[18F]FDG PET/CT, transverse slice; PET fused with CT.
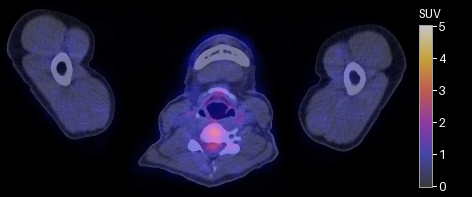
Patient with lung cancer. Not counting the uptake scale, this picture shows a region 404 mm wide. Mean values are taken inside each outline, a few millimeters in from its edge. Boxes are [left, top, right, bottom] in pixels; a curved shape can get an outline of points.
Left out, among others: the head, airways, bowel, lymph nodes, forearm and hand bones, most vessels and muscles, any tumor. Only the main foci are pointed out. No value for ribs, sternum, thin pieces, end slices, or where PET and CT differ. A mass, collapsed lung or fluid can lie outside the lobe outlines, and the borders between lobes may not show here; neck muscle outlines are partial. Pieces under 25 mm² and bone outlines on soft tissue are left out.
Level of the middle cervical spine.
The left deep back muscles (part) are at [219, 157, 229, 169]. Left humerus, [344, 62, 365, 95], SUVmean 0.6. Right humerus [51, 52, 71, 85]: SUVmean 0.4. Cervical vertebrae (parts of two levels), [202, 124, 239, 154] and [188, 141, 199, 149], SUVmean 2.2.